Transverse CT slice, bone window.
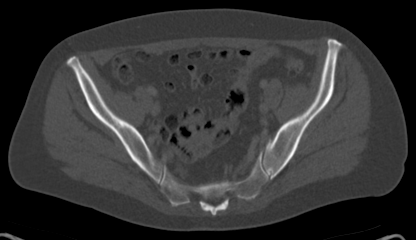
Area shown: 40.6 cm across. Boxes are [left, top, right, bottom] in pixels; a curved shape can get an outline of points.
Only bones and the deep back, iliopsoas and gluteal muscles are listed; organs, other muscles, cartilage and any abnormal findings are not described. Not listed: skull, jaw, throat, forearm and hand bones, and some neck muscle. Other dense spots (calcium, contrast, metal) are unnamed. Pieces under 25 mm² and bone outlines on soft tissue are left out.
The slice passes through the pelvis.
Left ilium: outline 329,38 342,44 334,64 330,99 306,126 290,160 270,179 263,165 267,143 274,139 287,120 299,115 314,100 326,67. Right ilium: outline 73,55 94,81 106,105 142,135 146,147 162,166 159,182 130,157 117,134 90,110 77,75 67,65 67,60. Sacrum: outline 261,152 260,162 268,179 260,186 259,193 251,199 244,199 238,197 236,191 227,190 228,204 225,210 218,210 216,214 201,208 201,195 197,191 187,190 185,194 189,202 177,205 170,204 169,198 161,191 164,171 183,186 245,180 252,173. Left deep back muscles at [235, 203, 242, 208]. The left gluteus maximus is at outline 352,140 362,141 362,151 353,167 342,173 309,180 263,202 263,195 298,164. The right gluteus maximus is at outline 53,148 85,152 116,164 153,186 168,203 169,210 158,210 131,194 73,176 53,154. The left gluteus medius is at outline 352,64 356,64 365,77 368,94 365,123 356,133 310,151 301,150 318,124 346,99. Right gluteus medius: outline 55,81 63,84 72,114 87,129 122,148 125,159 92,150 53,147 47,139 44,120 47,98. Left gluteus minimus: outline 341,54 348,58 342,99 328,116 314,123 314,118 331,99 335,64. The right gluteus minimus is at outline 67,72 74,77 86,107 105,124 112,137 92,127 78,113 64,80. The left iliopsoas is at [263, 49, 326, 119]. Right iliopsoas: [90, 69, 151, 123].